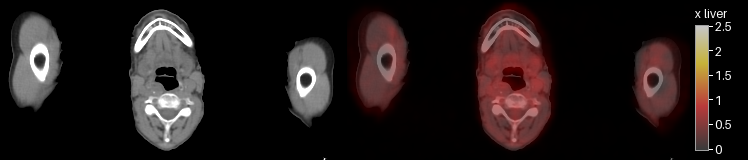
18F-FDG PET/CT, transverse slice; left: CT; right: fused PET/CT.
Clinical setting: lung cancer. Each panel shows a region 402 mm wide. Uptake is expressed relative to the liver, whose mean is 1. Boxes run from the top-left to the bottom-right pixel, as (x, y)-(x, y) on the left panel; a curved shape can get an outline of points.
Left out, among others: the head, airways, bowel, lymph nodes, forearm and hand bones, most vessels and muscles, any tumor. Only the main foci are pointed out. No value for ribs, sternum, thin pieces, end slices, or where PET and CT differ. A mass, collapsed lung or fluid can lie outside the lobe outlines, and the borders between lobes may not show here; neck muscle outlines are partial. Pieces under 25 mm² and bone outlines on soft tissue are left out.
Level of the middle cervical spine.
Left humerus, (297, 65)-(315, 96), mean uptake 0.2 times the liver's. Right humerus (30, 42)-(48, 79): mean uptake 0.2 times the liver's. Cervical vertebrae (parts of two levels): (158, 93)-(179, 107) and (146, 97)-(153, 102) and (186, 99)-(191, 104) and outline (148, 105) (151, 105) (165, 120) (171, 120) (181, 110) (189, 109) (179, 115) (169, 126) (168, 140) (166, 141) (164, 139) (165, 126) (155, 113) (148, 114) (145, 111) and (182, 110)-(189, 115).